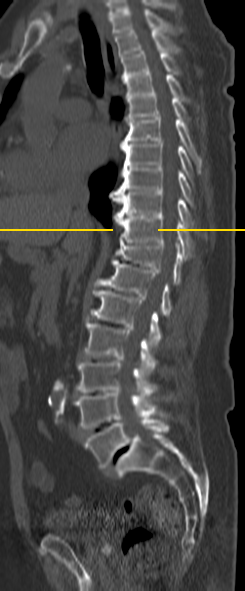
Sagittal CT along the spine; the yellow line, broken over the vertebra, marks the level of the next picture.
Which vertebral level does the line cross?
The line crosses the T10 vertebral body.
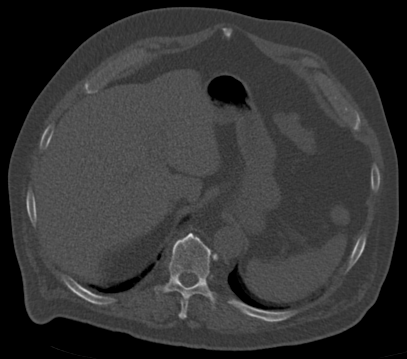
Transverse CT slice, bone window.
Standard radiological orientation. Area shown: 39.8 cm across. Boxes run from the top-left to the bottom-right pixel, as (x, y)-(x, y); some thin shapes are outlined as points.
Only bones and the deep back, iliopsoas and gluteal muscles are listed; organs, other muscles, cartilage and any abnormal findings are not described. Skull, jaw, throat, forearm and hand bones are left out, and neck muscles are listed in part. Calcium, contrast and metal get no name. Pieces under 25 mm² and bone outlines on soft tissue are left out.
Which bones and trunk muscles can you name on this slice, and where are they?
[{"structure": "part of T9", "location": "(179, 297)-(187, 317)"}, {"structure": "T10", "location": "(154, 234)-(216, 307)"}, {"structure": "left rib 8", "location": "(371, 165)-(379, 191)"}, {"structure": "left rib 9", "location": "(345, 237)-(364, 273)"}, {"structure": "left rib 10", "location": "outline (230, 298) (260, 311) (293, 313) (279, 321) (266, 321) (261, 317) (243, 313) (228, 302)"}, {"structure": "right rib 7", "location": "(85, 81)-(95, 93)"}, {"structure": "right rib 8", "location": "(40, 126)-(53, 148)"}, {"structure": "right rib 9", "location": "(26, 191)-(36, 227)"}, {"structure": "right rib 10", "location": "outline (63, 277) (72, 278) (86, 291) (102, 297) (115, 298) (116, 301) (107, 304) (88, 301) (71, 290)"}, {"structure": "left paraspinal muscles", "location": "(190, 298)-(244, 330)"}, {"structure": "right paraspinal muscles", "location": "(125, 294)-(176, 321)"}]